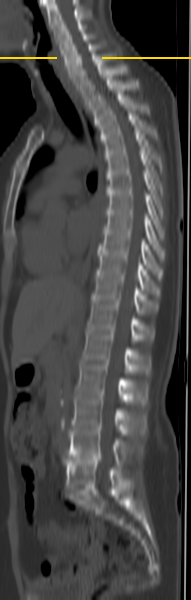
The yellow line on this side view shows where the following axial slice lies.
The line crosses the C5 vertebral body.
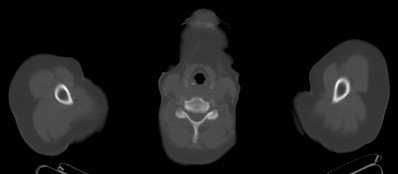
CT, axial slice, bone window.
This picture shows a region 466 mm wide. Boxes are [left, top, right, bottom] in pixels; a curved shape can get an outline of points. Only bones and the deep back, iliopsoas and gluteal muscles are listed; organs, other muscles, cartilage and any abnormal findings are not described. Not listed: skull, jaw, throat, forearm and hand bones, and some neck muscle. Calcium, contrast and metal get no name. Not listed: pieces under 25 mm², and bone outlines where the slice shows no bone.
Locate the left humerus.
At [332, 76, 350, 103].
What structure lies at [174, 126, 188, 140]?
Right paraspinal muscles (part).
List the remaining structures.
Right humerus: [54, 83, 72, 105]
C5: [177, 97, 208, 111] and [176, 110, 181, 117]
Part of C6: outline 179,109 195,122 200,121 213,110 217,112 217,115 215,118 205,119 197,127 197,137 194,142 194,127 186,117 180,117 182,114
Left paraspinal muscles (part): [201, 127, 217, 142]